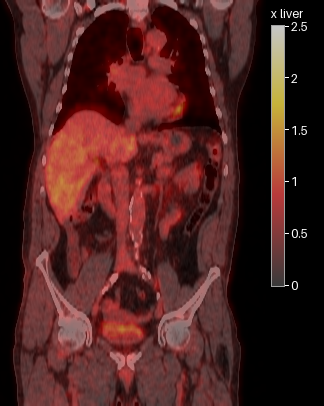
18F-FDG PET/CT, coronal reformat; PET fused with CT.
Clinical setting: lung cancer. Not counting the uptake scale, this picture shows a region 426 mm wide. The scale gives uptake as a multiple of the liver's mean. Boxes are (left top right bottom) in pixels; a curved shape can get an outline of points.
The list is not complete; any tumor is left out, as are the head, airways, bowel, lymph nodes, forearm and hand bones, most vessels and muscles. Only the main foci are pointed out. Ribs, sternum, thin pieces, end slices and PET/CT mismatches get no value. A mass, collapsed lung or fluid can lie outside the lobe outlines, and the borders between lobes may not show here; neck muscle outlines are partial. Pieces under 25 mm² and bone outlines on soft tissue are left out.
The plane lies in the middle of the trunk.
| Structure | Location | Uptake |
|---|---|---|
| urinary bladder | (103 328 142 343) | peak uptake 1.4 times the liver's mean |
| liver | (45 112 137 224) | mean uptake on this slice 1.0 times the whole liver's mean |
| left lower lobe | (173 119 219 130) and (159 125 170 130) | - |
| right lower lobe | outline 81,100 91,100 92,103 107,103 108,106 113,106 114,103 118,103 121,100 124,108 121,112 120,121 111,121 110,118 106,118 103,115 102,111 96,111 95,108 79,108 78,111 73,111 72,115 69,115 61,127 53,133 56,119 59,118 62,106 66,106 67,103 80,103 | mean uptake 0.5 times the liver's |
| right middle lobe | (62 78 120 105) | mean uptake 0.3 times the liver's |
| left upper lobe | (152 6 217 121) | mean uptake 0.3 times the liver's |
| right upper lobe | (68 12 127 83) | mean uptake 0.3 times the liver's |
| pancreas | (152 153 172 165) | mean uptake 0.7 times the liver's |
| stomach | (150 131 191 155) | mean uptake 0.5 times the liver's |
| myocardium | (169 100 179 118) | - |
| left atrium | (128 78 173 118) | mean uptake 0.8 times the liver's |
| right atrium | (128 103 137 118) | - |
| aorta | (129 187 144 243) and (147 31 165 46) | mean uptake 0.7 times the liver's |
| left iliac artery | (138 262 151 280) and (156 294 160 305) | - |
| right iliac artery | outline 111,275 117,275 116,280 114,280 113,283 111,283 110,286 107,287 107,289 104,289 99,299 97,299 99,290 104,286 | - |
| left common iliac vein | (125 259 137 274) | - |
| left external iliac vein | (155 306 161 318) | - |
| right common iliac vein | (114 259 124 271) | - |
| right iliac vein | (92 303 97 314) | - |
| inferior vena cava | (112 159 128 255) and (121 112 141 140) | mean uptake 0.8 times the liver's |
| portal and splenic vein | (91 153 102 155) and (149 162 154 168) | - |
| pulmonary artery | (112 66 143 80) and (149 56 164 68) | mean uptake 0.7 times the liver's |
| left gluteus medius | (211 287 222 321) | - |
| right gluteus medius | (23 272 43 336) | mean uptake 0.4 times the liver's |
| left gluteus minimus | (199 290 214 327) | mean uptake 0.3 times the liver's |
| right gluteus minimus | (43 284 54 324) | mean uptake 0.4 times the liver's |
| left iliopsoas | (158 265 205 311) and (187 337 201 368) | mean uptake 0.3 times the liver's |
| right iliopsoas | (53 253 109 311) and (50 350 64 371) | mean uptake 0.4 times the liver's |
| left ilium and acetabulum | outline 215,265 220,274 206,287 206,293 199,305 196,306 190,324 176,324 165,337 165,343 160,346 158,343 158,328 163,315 166,315 167,312 176,312 177,309 181,309 185,303 192,300 199,293 199,290 207,280 210,269 214,269 | mean uptake 0.4 times the liver's |
| left pubic body | (127 353 140 368) | - |
| right ilium and acetabulum | outline 44,250 47,253 47,274 53,286 73,309 76,309 77,312 83,312 91,325 92,339 90,346 86,346 86,337 76,327 62,327 59,324 59,312 51,296 51,290 46,283 43,272 36,264 36,259 | mean uptake 0.4 times the liver's |
| right pubic bone | (110 353 124 368) | - |
| right clavicle | (88 0 94 8) | - |
| left femur | (166 325 189 349) | mean uptake 0.2 times the liver's |
| right femur | (58 322 85 349) | mean uptake 0.3 times the liver's |
| left humerus | (210 0 231 8) | mean uptake 0.3 times the liver's |
| right humerus | (42 0 69 18) | mean uptake 0.3 times the liver's |
| left scapula | (198 0 202 2) | - |
| right scapula | (75 3 80 11) | - |
| vertebra | (127 0 147 18) | mean uptake 0.4 times the liver's |
| right ribs | outline 114,0 116,0 117,3 124,3 125,8 122,8 121,5 116,5 115,8 106,8 105,11 101,12 101,15 95,15 96,9 99,9 100,6 105,6 106,3 113,3 and (76 28 83 36) and (73 37 77 46) and (68 53 72 61) and (64 69 68 77) and (62 84 65 93) and (56 103 61 111) and (49 125 52 133) and (43 156 44 165) | - |
| left ribs | (160 0 176 8) and (190 19 196 27) and (200 34 204 43) and (204 50 207 58) and (205 69 209 74) and (210 87 214 96) and (216 109 220 118) and (222 131 226 143) and (223 166 227 177) | - |